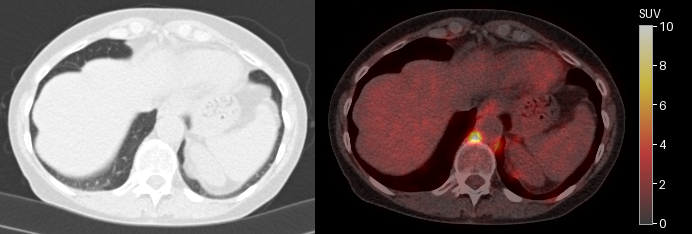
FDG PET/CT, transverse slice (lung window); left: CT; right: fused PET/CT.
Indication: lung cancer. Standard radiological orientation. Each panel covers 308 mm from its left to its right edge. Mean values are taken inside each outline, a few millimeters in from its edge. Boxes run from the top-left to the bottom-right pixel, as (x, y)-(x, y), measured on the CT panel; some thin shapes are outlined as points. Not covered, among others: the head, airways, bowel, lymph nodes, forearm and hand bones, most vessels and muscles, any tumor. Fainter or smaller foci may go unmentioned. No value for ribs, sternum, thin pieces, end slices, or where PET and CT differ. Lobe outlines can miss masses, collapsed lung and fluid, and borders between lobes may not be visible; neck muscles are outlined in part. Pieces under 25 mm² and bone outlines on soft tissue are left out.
Lower chest and upper abdomen.
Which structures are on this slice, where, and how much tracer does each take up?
On this slice:
Left kidney: (193, 146)-(207, 171)
Liver: (33, 54)-(169, 173); SUVmean about 1.8
Left lower lobe: outline (257, 69) (263, 71) (275, 83) (281, 94) (281, 119) (284, 128) (275, 159) (260, 179) (235, 196) (207, 197) (197, 194) (187, 185) (179, 171) (177, 151) (182, 141) (184, 140) (184, 171) (188, 177) (198, 181) (205, 191) (214, 195) (235, 191) (267, 160) (273, 150) (281, 118) (267, 87) (248, 82) (250, 72) and (184, 115)-(190, 128)
Right lower lobe: outline (153, 109) (156, 111) (155, 123) (133, 155) (129, 176) (112, 190) (87, 191) (68, 186) (56, 179) (37, 157) (36, 152) (60, 174) (73, 177) (92, 174) (113, 159) (133, 118) (140, 112) and (34, 69)-(79, 100) and (30, 107)-(38, 146); SUVmean about 0.8, below the liver
Right middle lobe: (53, 38)-(132, 68); SUVmean about 0.5, well below the liver
Spleen: (205, 104)-(275, 183); SUVmean about 1.5, below the liver
Stomach: (194, 94)-(238, 136); SUVmean about 1.6, similar to the liver
Myocardium: (208, 55)-(241, 90)
Left ventricle: (224, 63)-(233, 74)
Right ventricle: (180, 49)-(223, 80); SUVmean about 1.2, below the liver
Aorta: (156, 115)-(184, 142); SUVmean about 1.3, below the liver
Inferior vena cava: (130, 95)-(152, 111); SUVmean about 1.0, below the liver
Left deep back muscles: (159, 195)-(216, 216); SUVmean about 0.7
Right deep back muscles: (99, 195)-(150, 214); SUVmean about 0.5
Vertebra: (133, 141)-(175, 203); SUVmean about 1.4
Right ribs: (63, 41)-(84, 54) and (36, 67)-(49, 80) and (25, 98)-(32, 114) and (25, 132)-(32, 151) and (114, 174)-(136, 194) and (51, 178)-(75, 194)
Left ribs: (240, 52)-(260, 65) and (277, 80)-(287, 96) and (282, 111)-(289, 126) and (276, 144)-(284, 163) and (236, 186)-(255, 200) and (184, 188)-(201, 200)
There is a focus of increased uptake in the chest, near the midline, next to the right lower lobe and the aorta (peak over SUV 10, where the scale ends), at (145, 129)-(163, 143). There is a focus of increased uptake in the chest, left of the midline, next to the spine and the left lower lobe (peak SUV 4.8 in this picture), at (171, 140)-(181, 153).